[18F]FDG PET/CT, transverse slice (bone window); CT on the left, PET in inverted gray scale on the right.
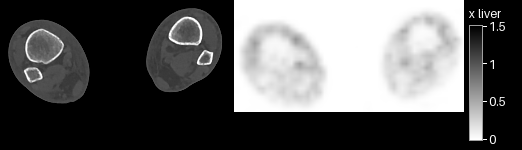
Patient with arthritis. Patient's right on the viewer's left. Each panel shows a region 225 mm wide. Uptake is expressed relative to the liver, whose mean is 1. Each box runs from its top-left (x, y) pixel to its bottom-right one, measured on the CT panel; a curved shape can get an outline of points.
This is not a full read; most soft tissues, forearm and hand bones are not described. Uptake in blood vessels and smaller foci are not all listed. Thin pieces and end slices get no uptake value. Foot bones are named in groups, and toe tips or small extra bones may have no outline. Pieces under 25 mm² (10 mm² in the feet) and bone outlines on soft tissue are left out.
The slice passes through the lower legs.
Left fibula at (198, 49) to (214, 65). Right fibula, (24, 66) to (42, 82), mean uptake 0.1 times the liver's. Left tibia (169, 15) to (203, 45): mean uptake 0.1 times the liver's. The right tibia is at (24, 28) to (63, 64), mean uptake 0.1 times the liver's.